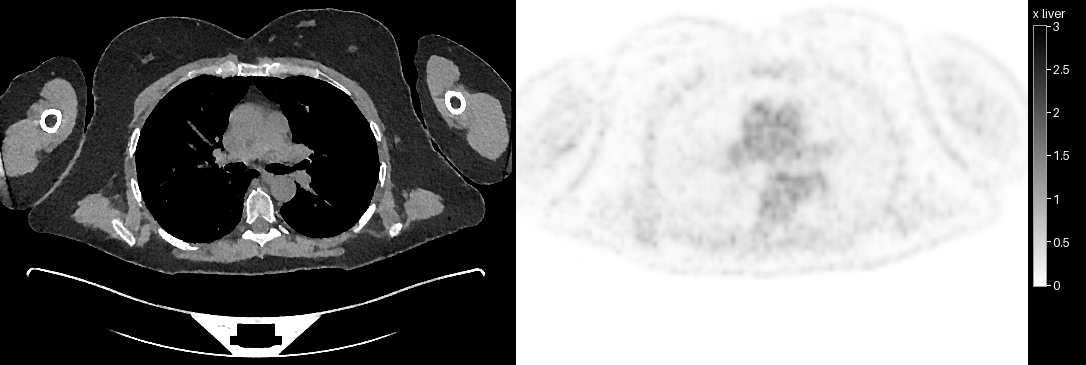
FDG PET/CT, transverse slice; left: CT; right: PET, darker meaning more uptake.
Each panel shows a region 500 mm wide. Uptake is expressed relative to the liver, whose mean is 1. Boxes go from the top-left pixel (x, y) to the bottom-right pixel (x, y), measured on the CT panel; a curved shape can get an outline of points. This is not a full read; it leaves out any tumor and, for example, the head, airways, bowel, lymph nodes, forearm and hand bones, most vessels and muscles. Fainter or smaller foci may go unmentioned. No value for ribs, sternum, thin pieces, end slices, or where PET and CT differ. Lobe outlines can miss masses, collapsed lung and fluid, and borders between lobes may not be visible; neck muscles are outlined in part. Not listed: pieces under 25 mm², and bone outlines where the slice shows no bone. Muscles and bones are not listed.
The slice passes through the chest.
Left lower lobe, (281, 180) to (374, 237), mean uptake 0.2 times the liver's. The right lower lobe is at (155, 171) to (258, 242), mean uptake 0.3 times the liver's. The left upper lobe is at (253, 75) to (380, 188), mean uptake 0.2 times the liver's. The right upper lobe is at (135, 74) to (251, 216), mean uptake 0.2 times the liver's. Aorta (230, 105) to (261, 136) and (272, 177) to (295, 202): mean uptake 0.9 times the liver's. The pulmonary artery is at (221, 110) to (287, 160) and (298, 175) to (308, 183), mean uptake 0.9 times the liver's.